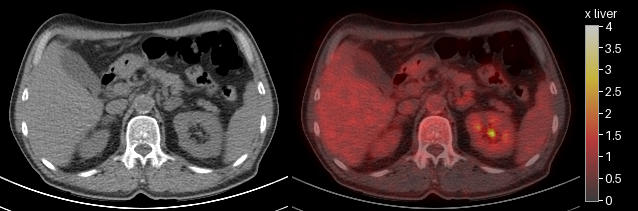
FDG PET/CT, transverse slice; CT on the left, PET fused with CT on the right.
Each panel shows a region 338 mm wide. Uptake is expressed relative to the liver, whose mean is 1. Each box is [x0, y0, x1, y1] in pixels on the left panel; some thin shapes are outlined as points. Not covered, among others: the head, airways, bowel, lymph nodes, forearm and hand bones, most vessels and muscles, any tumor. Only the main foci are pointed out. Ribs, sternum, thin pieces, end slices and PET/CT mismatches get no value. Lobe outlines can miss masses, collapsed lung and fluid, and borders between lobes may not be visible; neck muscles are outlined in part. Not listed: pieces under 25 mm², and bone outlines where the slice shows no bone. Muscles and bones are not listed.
Abdominal level.
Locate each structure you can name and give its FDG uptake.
Structures:
- Left adrenal: [162, 98, 179, 111]
- Right adrenal: [102, 115, 116, 123]
- Gallbladder: [62, 51, 96, 86]; about 0.6 x liver
- Left kidney: [174, 112, 221, 158]; about 1.2 x liver
- Right kidney: [79, 131, 107, 157]; about 1.0 x liver
- Liver: [26, 40, 102, 166] and [107, 41, 116, 45]; here 1.1 times the whole liver's mean
- Pancreas: [149, 69, 189, 94] and [197, 99, 219, 113]; about 0.8 x liver
- Spleen: [224, 82, 258, 163]; about 0.8 x liver
- Stomach with its contents: [113, 37, 164, 76]; about 0.9 x liver
- Aorta: [133, 95, 153, 113]; about 0.9 x liver
- IVC: [106, 99, 127, 113]; about 0.9 x liver
- Portal or splenic vein: [112, 82, 127, 94]
On PET there is increased uptake at [196, 129, 203, 137], in or next to the left kidney (up to 3.2 x liver).